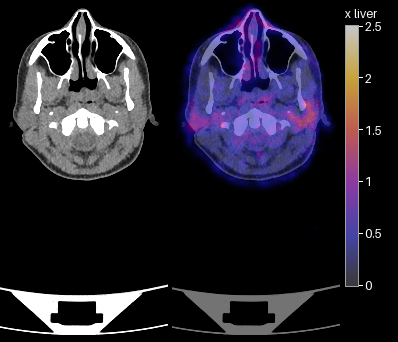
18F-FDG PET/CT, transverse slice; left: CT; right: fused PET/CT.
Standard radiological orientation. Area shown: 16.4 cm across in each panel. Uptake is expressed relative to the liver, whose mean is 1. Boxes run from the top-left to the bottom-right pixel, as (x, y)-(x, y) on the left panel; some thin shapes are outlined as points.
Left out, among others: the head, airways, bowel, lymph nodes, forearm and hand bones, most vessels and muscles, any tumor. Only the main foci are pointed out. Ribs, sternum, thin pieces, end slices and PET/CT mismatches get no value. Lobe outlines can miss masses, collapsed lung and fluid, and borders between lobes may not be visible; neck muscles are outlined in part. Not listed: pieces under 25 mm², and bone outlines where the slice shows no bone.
Level of the upper cervical spine.
[{"structure": "cervical vertebrae (parts of two levels)", "location": "(61, 109)-(103, 134) and (78, 117)-(86, 126) and (109, 120)-(117, 128)"}]